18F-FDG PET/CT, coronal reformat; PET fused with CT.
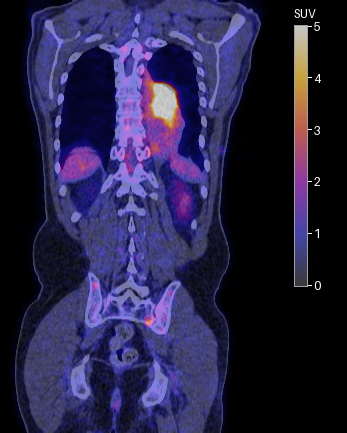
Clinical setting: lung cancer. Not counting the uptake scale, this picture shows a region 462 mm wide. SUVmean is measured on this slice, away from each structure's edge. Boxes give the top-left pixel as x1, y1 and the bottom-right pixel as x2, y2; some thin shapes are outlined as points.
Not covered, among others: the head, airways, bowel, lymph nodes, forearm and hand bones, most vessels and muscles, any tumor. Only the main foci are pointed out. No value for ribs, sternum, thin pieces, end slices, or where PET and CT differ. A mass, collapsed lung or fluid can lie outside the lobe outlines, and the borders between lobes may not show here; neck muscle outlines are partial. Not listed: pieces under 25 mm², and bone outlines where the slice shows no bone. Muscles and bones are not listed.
The plane lies in the back part of the trunk.
Left kidney: x1=180 y1=195 x2=188 y2=211. Liver x1=62 y1=148 x2=99 y2=181: SUVmean 2.0. Left lower lobe outline 154,54 161,64 173,69 178,75 179,73 179,80 176,81 177,89 187,92 189,96 195,99 200,124 197,147 202,156 201,168 190,156 184,155 179,151 186,125 181,113 179,92 169,81 155,80 153,78 147,66: SUVmean 0.6. Right lower lobe x1=60 y1=54 x2=114 y2=166: SUVmean 0.4. Left upper lobe, x1=156 y1=45 x2=197 y2=106, SUVmean 0.5. Right upper lobe: x1=82 y1=49 x2=107 y2=55. The spleen is at x1=170 y1=156 x2=200 y2=183, SUVmean 1.7.
An area of increased uptake lies in the chest, left of the midline, next to the left lower lobe, covering x1=148 y1=82 x2=177 y2=125; peak above SUV 5, the top of the scale.